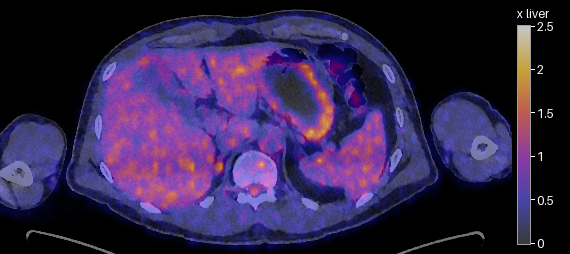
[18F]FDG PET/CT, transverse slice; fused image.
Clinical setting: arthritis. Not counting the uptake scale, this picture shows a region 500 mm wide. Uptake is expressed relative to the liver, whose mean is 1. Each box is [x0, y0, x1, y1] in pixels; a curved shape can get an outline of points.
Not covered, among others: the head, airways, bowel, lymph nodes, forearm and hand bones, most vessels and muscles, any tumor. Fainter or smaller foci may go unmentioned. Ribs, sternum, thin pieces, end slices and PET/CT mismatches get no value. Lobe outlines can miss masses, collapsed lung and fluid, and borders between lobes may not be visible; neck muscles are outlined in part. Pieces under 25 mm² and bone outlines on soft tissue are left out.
The slice passes through the abdomen.
| Structure | Location | Uptake |
|---|---|---|
| right adrenal gland | [213, 151, 226, 175] | - |
| gallbladder | [138, 50, 175, 94] | mean uptake 0.8 times the liver's |
| liver | [103, 55, 212, 201] and [156, 41, 281, 137] | here 1.0 times the whole liver's mean |
| spleen | [301, 110, 386, 197] | mean uptake 1.0 times the liver's |
| stomach | [256, 44, 334, 137] | mean uptake 0.6 times the liver's; in or next to it: peak uptake 2.1 times the liver's mean |
| aorta | [258, 125, 283, 152] | mean uptake 0.8 times the liver's |
| inferior vena cava | [215, 131, 243, 150] | mean uptake 0.9 times the liver's |
| portal and splenic vein | [206, 115, 226, 132] and [325, 141, 335, 150] | mean uptake 0.7 times the liver's |
| left deep back muscles | [260, 200, 336, 230] | mean uptake 0.4 times the liver's |
| right deep back muscles | [183, 202, 251, 230] | mean uptake 0.4 times the liver's |
| left humerus | [471, 136, 496, 160] | mean uptake 0.3 times the liver's |
| right humerus | [0, 161, 33, 186] | mean uptake 0.2 times the liver's |
| vertebra | [232, 150, 277, 187] and [236, 191, 274, 210] | mean uptake 0.8 times the liver's |
| right ribs | [103, 63, 114, 81] and [95, 116, 100, 139] and [100, 163, 111, 182] and [200, 197, 213, 206] and [141, 203, 160, 212] | - |
| left ribs | [343, 33, 348, 39] and [383, 65, 394, 82] and [397, 108, 402, 127] and [391, 149, 400, 172] and [355, 194, 371, 205] and [301, 198, 318, 209] | - |